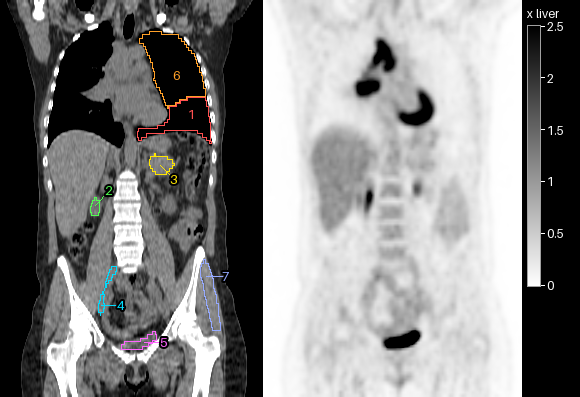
18F-FDG PET/CT, coronal slice; left: CT; right: PET, darker meaning more uptake.
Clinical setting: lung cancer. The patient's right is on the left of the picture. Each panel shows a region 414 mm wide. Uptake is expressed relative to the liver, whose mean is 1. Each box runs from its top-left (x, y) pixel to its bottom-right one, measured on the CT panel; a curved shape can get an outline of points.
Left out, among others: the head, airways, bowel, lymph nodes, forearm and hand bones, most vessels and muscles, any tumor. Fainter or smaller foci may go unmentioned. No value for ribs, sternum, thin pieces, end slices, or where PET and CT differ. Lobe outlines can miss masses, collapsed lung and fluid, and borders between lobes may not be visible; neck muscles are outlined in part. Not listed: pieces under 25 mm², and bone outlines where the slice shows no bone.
The plane lies in the middle of the trunk.
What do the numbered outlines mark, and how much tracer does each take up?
1: left lower lobe, mean uptake 0.2 times the liver's
2: right kidney
3: pancreas, mean uptake 0.8 times the liver's
4: right iliac vein
5: urinary bladder, peak above 2.5 times the liver's mean, the top of the scale
6: left upper lobe, mean uptake 0.2 times the liver's
7: left gluteus medius, mean uptake 0.3 times the liver's
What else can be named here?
Left adrenal gland: (142, 153) to (148, 171)
Right adrenal gland: (110, 159) to (112, 168)
Left kidney: (162, 197) to (175, 212)
Liver: (48, 131) to (109, 237); here 1.0 times the whole liver's mean
Right lower lobe: (48, 94) to (123, 146); mean uptake 0.3 times the liver's
Right middle lobe: (80, 88) to (85, 90)
Right upper lobe: (55, 22) to (112, 93); mean uptake 0.2 times the liver's
Stomach: (143, 134) to (171, 155); mean uptake 0.7 times the liver's
Myocardium: outline (151, 97) (159, 97) (167, 109) (167, 118) (163, 124) (156, 124) (155, 127) (146, 127) (145, 124) (140, 124) (138, 119) (143, 119) (144, 122) (156, 122) (162, 115); peak above 2.5 times the liver's mean, the top of the scale
Left atrium: (116, 84) to (149, 115); mean uptake 0.9 times the liver's
Left ventricle: (140, 100) to (161, 121); mean uptake 2.0 times the liver's
Aorta: (125, 134) to (136, 168) and (129, 47) to (144, 58); mean uptake 0.8 times the liver's
Left iliac artery: (151, 272) to (154, 277)
Right external iliac artery: (104, 288) to (107, 293)
Left external iliac or femoral vein: (162, 300) to (168, 318)
Left iliac vein: (142, 259) to (151, 274)
Inferior vena cava: (113, 113) to (121, 121) and (108, 156) to (111, 165)
Pulmonary artery: (116, 63) to (148, 80); mean uptake 0.8 times the liver's
Right gluteus medius: (42, 269) to (64, 346); mean uptake 0.3 times the liver's
Left gluteus minimus: (195, 281) to (210, 330); mean uptake 0.3 times the liver's
Right gluteus minimus: (53, 291) to (70, 340); mean uptake 0.3 times the liver's
Left iliopsoas: outline (143, 197) (150, 209) (156, 227) (161, 231) (166, 241) (171, 256) (175, 281) (179, 280) (184, 266) (188, 259) (191, 259) (191, 277) (188, 287) (186, 288) (186, 293) (183, 294) (183, 299) (180, 300) (176, 308) (172, 308) (168, 302) (150, 262) (148, 244) (140, 212) and (186, 353) to (194, 365); mean uptake 0.3 times the liver's
Right iliopsoas: (70, 200) to (112, 312) and (78, 366) to (80, 371); mean uptake 0.3 times the liver's
Left ilium, acetabulum and pubic bone: outline (198, 247) (202, 247) (204, 255) (199, 266) (194, 294) (195, 318) (192, 318) (191, 321) (181, 321) (180, 327) (177, 328) (175, 337) (172, 340) (161, 340) (156, 349) (150, 353) (146, 362) (139, 362) (137, 353) (142, 353) (150, 344) (162, 337) (165, 328) (170, 324) (170, 319) (181, 305) (192, 277) (195, 253); mean uptake 0.5 times the liver's
Right ilium and acetabulum: outline (59, 256) (63, 256) (65, 259) (74, 293) (77, 294) (87, 309) (104, 338) (104, 343) (101, 346) (96, 346) (92, 333) (86, 333) (85, 330) (72, 330) (70, 327) (70, 294) (62, 269) (57, 262); mean uptake 0.6 times the liver's
Right pubic bone: (112, 347) to (134, 362)
Sacrum: (124, 269) to (134, 271)
Left clavicle: (157, 16) to (164, 24)
Right clavicle: (86, 16) to (93, 21)
Left femur: (178, 322) to (219, 396); mean uptake 0.4 times the liver's
Right femur: (48, 328) to (91, 396); mean uptake 0.5 times the liver's
Right humerus: (34, 0) to (44, 21)
Vertebrae (parts of five levels): (120, 172) to (135, 180) and (114, 181) to (139, 199) and (113, 203) to (140, 221) and (114, 225) to (142, 243) and (115, 247) to (142, 265); mean uptake 0.8 times the liver's
Right ribs: (89, 22) to (97, 30) and (73, 34) to (79, 40) and (59, 50) to (63, 58) and (54, 69) to (58, 77) and (51, 81) to (55, 93) and (48, 100) to (52, 108) and (44, 116) to (48, 127) and (44, 138) to (47, 146) and (43, 156) to (46, 165) and (48, 181) to (51, 190)
Left ribs: (163, 28) to (172, 33) and (184, 38) to (188, 46) and (196, 53) to (199, 62) and (201, 69) to (205, 74) and (205, 81) to (208, 90) and (207, 97) to (210, 105) and (210, 113) to (214, 124) and (211, 131) to (214, 143) and (212, 153) to (216, 162) and (209, 175) to (212, 183)
Increased uptake in the chest, right of the midline, next to the right upper lobe and the pulmonary artery covers (91, 38) to (133, 96) (peak above 2.5 times the liver's mean, the top of the scale).
There is also increased uptake at (103, 191) to (108, 205) (peak above 2.5 times the liver's mean, the top of the scale).